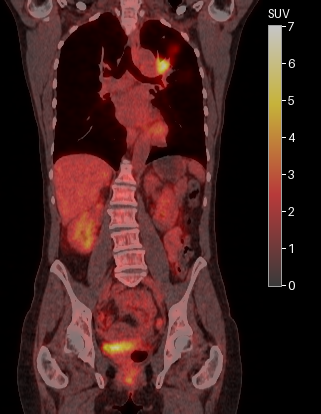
FDG PET/CT, coronal view; PET fused with CT.
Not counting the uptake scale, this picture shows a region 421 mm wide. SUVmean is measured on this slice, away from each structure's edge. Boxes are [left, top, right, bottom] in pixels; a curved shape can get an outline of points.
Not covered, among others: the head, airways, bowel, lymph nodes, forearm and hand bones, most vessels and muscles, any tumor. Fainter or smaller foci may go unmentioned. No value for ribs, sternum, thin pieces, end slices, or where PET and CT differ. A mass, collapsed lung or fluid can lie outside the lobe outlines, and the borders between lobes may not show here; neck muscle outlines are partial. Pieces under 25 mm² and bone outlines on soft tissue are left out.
The plane lies in the middle of the trunk.
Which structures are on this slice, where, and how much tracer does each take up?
On this slice:
- Right adrenal: [104, 178, 109, 186]
- Left kidney: [153, 187, 177, 229] and [144, 174, 161, 192]; mean SUV 2.0
- Right kidney: [67, 204, 102, 254]; mean SUV 2.9
- Liver: [53, 154, 111, 224]; mean SUV 2.4
- Lower lobe of the left lung: [146, 92, 205, 166]; mean SUV 0.4
- Lower lobe of the right lung: [53, 99, 124, 168]; mean SUV 0.5
- Middle lobe of the right lung: [57, 88, 104, 106]
- Upper lobe of the left lung: [140, 21, 202, 102]; mean SUV 0.6
- Upper lobe of the right lung: [57, 13, 125, 93]; mean SUV 0.4
- Spleen: [184, 159, 204, 181]; mean SUV 1.6
- Stomach with its contents: [153, 155, 185, 177]; mean SUV 0.9
- Heart muscle: [151, 122, 169, 143]
- Left atrium: [116, 92, 146, 123]; mean SUV 1.9
- Aorta: [132, 133, 149, 171] and [137, 51, 153, 66]; mean SUV 1.6
- Left iliac vein: [142, 275, 162, 302]; mean SUV 1.7
- Right iliac vein: [99, 279, 110, 301]
- Pulmonary artery: [102, 81, 128, 93] and [144, 67, 157, 76]; mean SUV 1.9
- Left gluteus medius: [195, 268, 221, 342]; mean SUV 0.7
- Right gluteus medius: [36, 274, 61, 347]; mean SUV 0.7
- Left gluteus minimus: [186, 298, 203, 342]; mean SUV 0.8
- Right gluteus minimus: outline 64,294 68,296 72,316 58,342 48,346 62,319; mean SUV 0.8
- Left iliopsoas muscle: outline 139,195 144,213 155,230 162,247 167,262 167,280 169,284 175,285 187,274 189,275 186,289 183,290 178,301 173,304 168,304 166,301 154,280 154,275 148,263 146,245 140,235 140,221 137,220 137,210 139,209 137,197; mean SUV 0.7
- Right iliopsoas muscle: outline 104,208 108,215 110,259 104,282 92,306 88,306 78,299 74,293 69,275 77,283 88,284 88,260 99,235; mean SUV 0.7
- Left iliac bone, acetabulum and ischium: outline 199,257 202,257 205,265 195,275 186,300 185,314 186,323 191,330 190,338 182,338 178,341 177,346 181,350 180,357 170,363 169,368 164,373 160,387 156,387 156,375 164,368 164,348 168,334 168,311 171,305 178,302 184,295 189,286 193,266; mean SUV 1.0
- Right iliac bone and acetabulum: outline 56,259 61,262 73,293 91,313 90,331 92,349 94,350 92,366 89,362 83,361 78,355 83,346 81,339 67,332 67,328 72,321 73,307 62,279 58,274 50,271 50,266; mean SUV 1.0
- Right ischium: [95, 373, 103, 387]
- Sacrum: [116, 272, 144, 286]; mean SUV 1.6
- Left clavicle: [176, 6, 184, 14]
- Right clavicle: [77, 2, 84, 8]
- Left femur: [192, 347, 222, 389] and [175, 335, 191, 351]; mean SUV 0.7
- Right femur: [37, 347, 67, 389] and [63, 333, 83, 353]; mean SUV 0.7
- Left humerus: [208, 0, 233, 21]; mean SUV 0.4
- Right humerus: [27, 0, 51, 18]; mean SUV 0.4
- Left scapula: [193, 2, 202, 10]
- Right scapula: [57, 0, 65, 6] and [43, 17, 48, 20]
- Vertebrae (parts of 9 levels): [120, 0, 141, 8] and [121, 9, 136, 21] and [121, 21, 134, 33] and [123, 159, 127, 162] and [115, 165, 134, 183] and [109, 185, 136, 205] and [108, 208, 136, 228] and [110, 229, 141, 250] and [114, 251, 146, 271]; mean SUV 1.8
- Right ribs: [88, 13, 98, 20] and [69, 26, 76, 33] and [58, 41, 62, 48] and [54, 60, 57, 68] and [53, 79, 56, 87] and [52, 99, 55, 108] and [52, 118, 55, 128] and [51, 142, 53, 153] and [48, 169, 51, 177] and [51, 197, 53, 203]
- Left ribs: [140, 11, 142, 14] and [160, 19, 169, 27] and [181, 32, 188, 40] and [194, 49, 198, 55] and [199, 69, 202, 76] and [203, 90, 205, 98] and [203, 107, 207, 115] and [203, 124, 206, 136] and [206, 148, 208, 158] and [207, 172, 209, 181] and [203, 197, 205, 205]
A focus of increased uptake lies in the chest, left of the midline, next to the pulmonary artery, at [156, 58, 169, 74]; SUV up to 6.5 here.
Further areas of uptake in the abdomen or pelvis: [103, 343, 131, 351]; SUV up to 6.1 here.